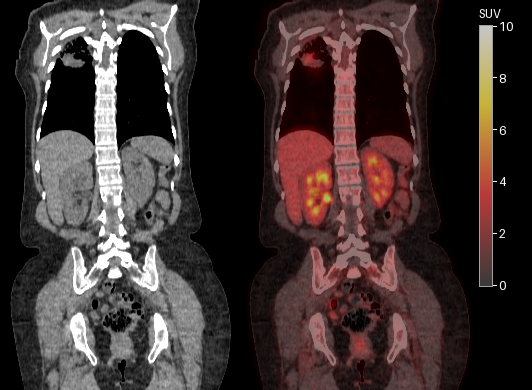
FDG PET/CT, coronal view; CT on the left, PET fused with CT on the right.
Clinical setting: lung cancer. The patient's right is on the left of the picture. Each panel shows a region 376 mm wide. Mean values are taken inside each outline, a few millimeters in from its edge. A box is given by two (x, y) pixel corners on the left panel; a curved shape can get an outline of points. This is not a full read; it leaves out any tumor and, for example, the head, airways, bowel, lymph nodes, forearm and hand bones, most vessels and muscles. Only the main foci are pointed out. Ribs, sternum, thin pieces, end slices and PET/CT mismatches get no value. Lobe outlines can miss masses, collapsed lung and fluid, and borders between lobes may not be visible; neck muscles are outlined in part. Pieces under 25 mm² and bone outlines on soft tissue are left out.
The plane lies in the back part of the trunk.
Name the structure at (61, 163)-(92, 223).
Right kidney, SUVmean about 4.2, above the liver.
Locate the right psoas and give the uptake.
At (91, 185)-(97, 216); SUVmean about 0.9.
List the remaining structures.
Right scapula: outline (41, 23) (48, 33) (55, 33) (56, 31) (60, 30) (58, 34) (50, 37) (48, 40) (44, 64) (43, 58) (47, 44) (46, 38) (40, 27)
Left hip bone: (148, 313)-(166, 363); SUVmean about 1.4
Left psoas: (123, 185)-(135, 218); SUVmean about 0.8
Left deep back muscles: (106, 16)-(119, 36) and (130, 234)-(145, 240); SUVmean about 0.8
Left gluteus maximus: (167, 271)-(202, 387); SUVmean about 0.7
Right gluteus medius: (58, 254)-(72, 300); SUVmean about 0.7
Liver: (39, 129)-(92, 223); SUVmean about 2.8
Right hip bone: (70, 313)-(95, 365); SUVmean about 1.4
Spleen: (131, 136)-(172, 163); SUVmean about 2.0, below the liver
Left lower lobe: (116, 38)-(172, 148); SUVmean about 0.4, well below the liver
Left upper lobe: outline (129, 31) (137, 31) (144, 35) (154, 47) (156, 55) (141, 44) (135, 43) (131, 39) (126, 39) (124, 37)
Left ilium: (142, 245)-(157, 289); SUVmean about 1.7
Vertebrae (parts of 16 levels): (100, 10)-(102, 15) and (102, 21)-(104, 29) and (117, 26)-(120, 32) and (100, 31)-(109, 41) and (107, 40)-(114, 48) and (92, 42)-(102, 50) and (98, 51)-(100, 62) and (109, 54)-(113, 65) and (96, 68)-(114, 81) and (96, 82)-(114, 95) and (95, 98)-(114, 111) and (95, 112)-(114, 127) and (95, 129)-(116, 144) and (96, 147)-(119, 163) and (98, 166)-(120, 184) and (99, 187)-(121, 204) and (118, 208)-(123, 219) and (98, 210)-(104, 221) and (119, 224)-(125, 235) and (99, 227)-(103, 235) and (103, 234)-(125, 249) and (126, 241)-(128, 246) and (97, 243)-(101, 249) and (100, 248)-(128, 261); SUVmean about 2.1
Right lower lobe: (40, 56)-(94, 142); SUVmean about 0.6, well below the liver
Right upper lobe: (65, 38)-(89, 60)
Right deep back muscles: (86, 17)-(101, 37) and (83, 236)-(97, 256); SUVmean about 1.0
Left kidney: (122, 147)-(154, 205); SUVmean about 3.5, above the liver
Left scapula: outline (174, 5) (175, 5) (175, 11) (167, 24) (166, 30) (164, 33) (164, 39) (169, 51) (170, 58) (169, 69) (167, 65) (168, 51) (164, 44) (164, 35) (160, 29) (158, 29) (157, 27) (153, 27) (152, 23) (155, 24) (156, 26) (163, 26) (167, 22) (170, 16) (171, 9)
Right ilium: (71, 247)-(88, 293); SUVmean about 1.7
Left gluteus medius: (156, 254)-(167, 281); SUVmean about 0.7
Right gluteus maximus: (35, 280)-(61, 359) and (49, 373)-(55, 386); SUVmean about 0.6
Sacrum: (86, 261)-(107, 286) and (121, 259)-(144, 284) and (108, 268)-(120, 277); SUVmean about 1.9
Left ribs: (121, 24)-(134, 29) and (140, 30)-(152, 37) and (115, 37)-(120, 44) and (156, 47)-(162, 55) and (114, 52)-(116, 60) and (114, 65)-(116, 72) and (162, 66)-(166, 74) and (164, 84)-(169, 93) and (167, 105)-(171, 114) and (172, 126)-(175, 137) and (175, 156)-(178, 165) and (171, 182)-(172, 190)
Right ribs: (60, 28)-(83, 39) and (85, 37)-(92, 44) and (52, 45)-(59, 55) and (93, 51)-(97, 60) and (48, 63)-(52, 71) and (95, 65)-(97, 72) and (45, 80)-(49, 92) and (42, 101)-(45, 114) and (37, 128)-(39, 141) and (35, 161)-(38, 170) and (42, 192)-(44, 198)
On PET there is increased uptake at (128, 156)-(141, 167), (132, 175)-(142, 184) and (134, 191)-(141, 202), in or next to the left kidney (brightest of these: peak SUV 6.1 in this picture). Increased uptake in or close to the right kidney lies at (67, 170)-(92, 216); peak SUV 9.1 in this picture.